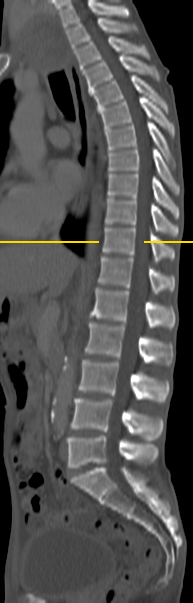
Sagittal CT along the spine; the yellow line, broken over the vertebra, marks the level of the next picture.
Level: T11.
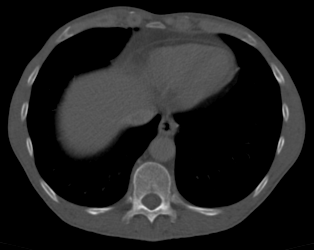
Axial CT, bone window.
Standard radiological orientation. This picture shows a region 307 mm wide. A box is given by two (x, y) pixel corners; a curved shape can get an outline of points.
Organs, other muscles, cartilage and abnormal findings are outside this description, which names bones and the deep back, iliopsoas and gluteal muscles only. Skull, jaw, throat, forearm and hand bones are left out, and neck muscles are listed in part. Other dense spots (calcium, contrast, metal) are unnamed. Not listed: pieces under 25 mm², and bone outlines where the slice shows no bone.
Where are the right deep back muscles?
At (98, 214)-(147, 236).
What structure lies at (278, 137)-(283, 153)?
Left 9th rib.
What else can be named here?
Right 10th rib: (41, 180)-(57, 200)
Left 10th rib: (253, 175)-(268, 196)
Left 11th rib: (185, 205)-(221, 214) and (172, 194)-(181, 203)
Right 7th rib: (28, 66)-(38, 83)
Right 9th rib: (27, 137)-(32, 154)
Left deep back muscles: (156, 214)-(214, 236)
Left 6th rib: (242, 35)-(254, 45)
Left 8th rib: (282, 103)-(288, 120)
Right 11th rib: (85, 207)-(109, 213)
Right 6th rib: (58, 27)-(74, 40)
Left 7th rib: (272, 63)-(283, 82)
T11 vertebra: (124, 161)-(175, 222)
Right 8th rib: (21, 101)-(27, 119)